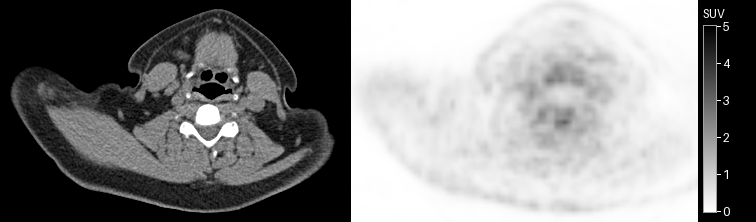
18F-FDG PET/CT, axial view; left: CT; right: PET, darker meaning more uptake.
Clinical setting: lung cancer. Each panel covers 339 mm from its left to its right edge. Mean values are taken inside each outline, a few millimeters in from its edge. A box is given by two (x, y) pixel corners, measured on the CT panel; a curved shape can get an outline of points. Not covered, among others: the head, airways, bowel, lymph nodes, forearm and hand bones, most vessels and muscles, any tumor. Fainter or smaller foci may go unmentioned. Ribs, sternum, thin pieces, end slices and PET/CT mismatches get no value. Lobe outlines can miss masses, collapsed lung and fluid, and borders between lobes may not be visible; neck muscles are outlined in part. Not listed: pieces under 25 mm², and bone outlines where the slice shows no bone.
Middle of the neck.
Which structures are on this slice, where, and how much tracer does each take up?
Cervical vertebrae (parts of two levels): (196, 105)-(218, 124) and outline (182, 122) (188, 122) (207, 142) (214, 139) (226, 123) (235, 122) (237, 132) (234, 135) (221, 135) (211, 146) (207, 146) (192, 133) (188, 136) (182, 133) (179, 130)